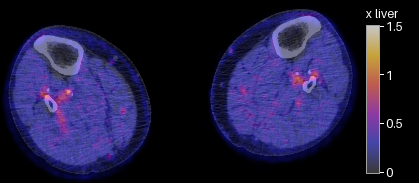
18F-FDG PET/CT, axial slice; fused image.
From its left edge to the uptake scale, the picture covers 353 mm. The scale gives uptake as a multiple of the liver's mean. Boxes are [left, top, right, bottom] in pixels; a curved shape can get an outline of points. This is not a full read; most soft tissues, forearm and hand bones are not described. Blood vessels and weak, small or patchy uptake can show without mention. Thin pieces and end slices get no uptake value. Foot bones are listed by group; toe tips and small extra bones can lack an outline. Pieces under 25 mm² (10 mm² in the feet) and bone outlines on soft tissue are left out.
The slice passes through the lower legs.
Structures:
- Left fibula: [303, 76, 315, 92]
- Right fibula: [44, 95, 56, 112]
- Left tibia: [272, 16, 320, 58]; about 0.1 x liver
- Right tibia: [34, 35, 83, 75]; about 0.1 x liver